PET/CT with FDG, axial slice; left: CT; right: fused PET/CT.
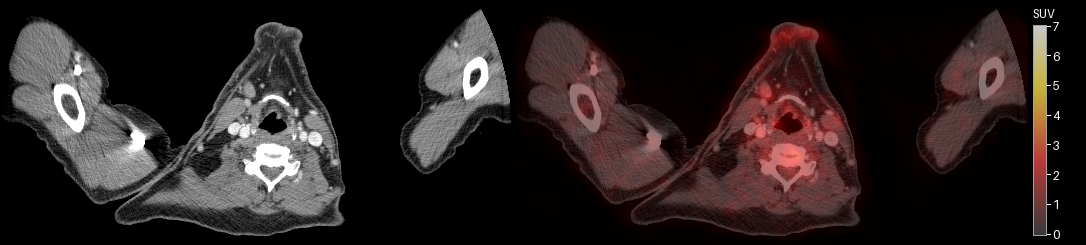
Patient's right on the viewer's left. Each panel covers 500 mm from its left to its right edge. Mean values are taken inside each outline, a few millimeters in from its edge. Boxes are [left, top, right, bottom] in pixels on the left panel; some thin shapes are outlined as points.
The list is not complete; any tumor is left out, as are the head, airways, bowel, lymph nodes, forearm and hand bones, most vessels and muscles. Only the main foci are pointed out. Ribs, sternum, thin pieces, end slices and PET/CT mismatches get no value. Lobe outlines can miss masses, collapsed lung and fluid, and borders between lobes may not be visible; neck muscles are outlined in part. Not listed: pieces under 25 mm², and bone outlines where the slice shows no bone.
The slice passes through the middle of the neck.
The left deep back muscles (part) are at [275, 180, 297, 204], SUVmean 0.8. Right deep back muscles (part), [232, 177, 259, 202], SUVmean 0.9. Left humerus, [463, 56, 487, 99], SUVmean 0.7. Right humerus, [54, 82, 84, 132], SUVmean 0.9. Cervical vertebrae (parts of two levels) at [260, 145, 287, 153] and outline 258,146 264,157 274,160 288,149 287,162 299,162 296,173 284,174 268,190 268,185 259,176 244,170 244,158 254,162.